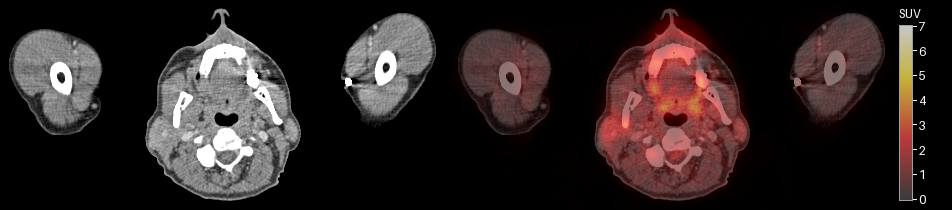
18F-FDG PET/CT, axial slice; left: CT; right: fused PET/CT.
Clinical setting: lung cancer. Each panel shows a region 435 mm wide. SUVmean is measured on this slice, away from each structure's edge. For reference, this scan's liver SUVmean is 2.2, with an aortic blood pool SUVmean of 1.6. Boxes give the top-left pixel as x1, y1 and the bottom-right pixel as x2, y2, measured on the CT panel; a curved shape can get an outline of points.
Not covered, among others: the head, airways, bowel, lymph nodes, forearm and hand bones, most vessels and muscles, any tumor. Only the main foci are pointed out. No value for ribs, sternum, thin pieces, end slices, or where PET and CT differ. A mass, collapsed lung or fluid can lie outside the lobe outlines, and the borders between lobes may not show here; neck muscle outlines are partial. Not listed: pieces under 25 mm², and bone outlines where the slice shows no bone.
Level of the upper cervical spine.
Outlined structures:
Left humerus: x1=375 y1=50 x2=395 y2=85; SUVmean about 0.5
Right humerus: x1=50 y1=61 x2=71 y2=94; SUVmean about 0.5
Cervical vertebrae (parts of two levels): x1=216 y1=128 x2=235 y2=140 and x1=194 y1=137 x2=201 y2=143 and x1=213 y1=137 x2=219 y2=149 and x1=228 y1=137 x2=241 y2=149 and x1=197 y1=147 x2=213 y2=166 and x1=242 y1=147 x2=252 y2=155 and x1=217 y1=156 x2=241 y2=170
A focus of increased uptake lies at the level of the upper neck, near the midline, in front of the spine, at x1=210 y1=99 x2=225 y2=111; peak SUV 3.8 in this picture. A focus of increased uptake lies at the level of the upper neck, left of the midline, in front of the spine, at x1=236 y1=77 x2=254 y2=113; peak SUV 3.7 in this picture. Focal uptake at the level of the upper neck, right of the midline, in front of the spine, at x1=202 y1=84 x2=208 y2=93: peak SUV 3.6 in this picture.